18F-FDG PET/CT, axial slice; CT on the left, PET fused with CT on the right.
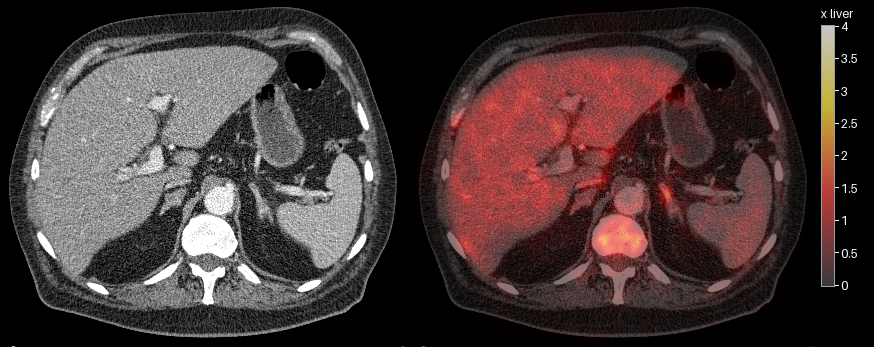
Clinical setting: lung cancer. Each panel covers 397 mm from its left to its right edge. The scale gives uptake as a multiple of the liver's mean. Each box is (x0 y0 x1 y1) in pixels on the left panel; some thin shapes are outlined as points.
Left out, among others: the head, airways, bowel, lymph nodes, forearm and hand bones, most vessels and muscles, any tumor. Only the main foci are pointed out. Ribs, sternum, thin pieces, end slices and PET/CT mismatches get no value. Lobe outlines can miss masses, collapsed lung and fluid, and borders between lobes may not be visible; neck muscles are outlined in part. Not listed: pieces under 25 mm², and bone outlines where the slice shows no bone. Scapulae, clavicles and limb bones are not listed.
The slice passes through the abdomen.
Left adrenal: (250 182 271 218). Right adrenal at (159 198 178 213). Liver, (38 46 277 274), here 1.0 times the whole liver's mean. The pancreas is at (304 194 312 201). Spleen (278 154 362 267): about 0.5 x liver. Stomach with its contents, (250 82 303 166), about 0.4 x liver. Aorta, (204 187 234 213), about 0.7 x liver. IVC: (166 190 183 203) and (166 178 188 187). Portal or splenic vein outline 153,148 158,148 160,150 160,153 162,154 163,164 165,165 162,170 149,173 136,173 134,170 132,170 131,175 128,178 119,177 119,174 125,173 129,170 134,170 135,168 140,167 144,162 148,161 150,151 and (272 182 314 195) and (149 94 171 110): about 0.7 x liver. The left paraspinal muscles are at (216 281 285 309), about 0.2 x liver. The right paraspinal muscles are at (129 278 202 306), about 0.2 x liver. The vertebra is at (181 216 237 257) and (193 267 223 303), about 1.2 x liver. Right ribs: (41 110 51 124) and (32 159 38 178) and (38 233 54 257) and (144 263 177 283) and (87 282 106 294). Left ribs: (358 102 368 127) and (366 161 371 178) and (349 234 365 258) and (238 265 260 283) and (300 279 320 290).